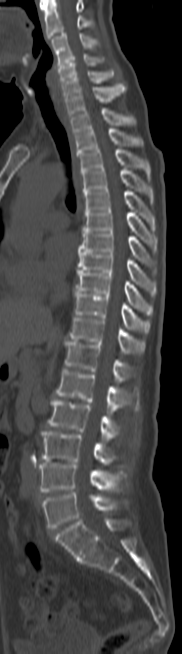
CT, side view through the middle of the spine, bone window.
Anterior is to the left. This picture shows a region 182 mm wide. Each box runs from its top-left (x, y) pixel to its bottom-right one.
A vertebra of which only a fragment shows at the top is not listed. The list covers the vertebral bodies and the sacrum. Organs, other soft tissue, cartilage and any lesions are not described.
Vertebral levels from the top down:
C2: (44, 0) to (63, 38) (cut by the top edge)
C3: (53, 36) to (67, 50)
C4: (58, 50) to (71, 63)
C5: (60, 64) to (74, 77)
C6: (64, 81) to (79, 94)
C7: (67, 96) to (83, 112)
T1: (71, 114) to (89, 131)
T2: (75, 132) to (96, 149)
T3: (80, 153) to (102, 169)
T4: (83, 171) to (106, 188)
T5: (86, 192) to (110, 209)
T6: (86, 213) to (113, 230)
T7: (83, 234) to (113, 251)
T8: (80, 252) to (113, 272)
T9: (80, 273) to (110, 293)
T10: (77, 294) to (108, 314)
T11: (72, 318) to (103, 341)
T12: (67, 342) to (99, 368)
L1: (59, 372) to (94, 398)
L2: (50, 402) to (88, 428)
L3: (44, 432) to (80, 458)
L4: (41, 462) to (74, 491)
L5: (44, 494) to (77, 527)
Sacrum and coccyx: (55, 519) to (168, 641)